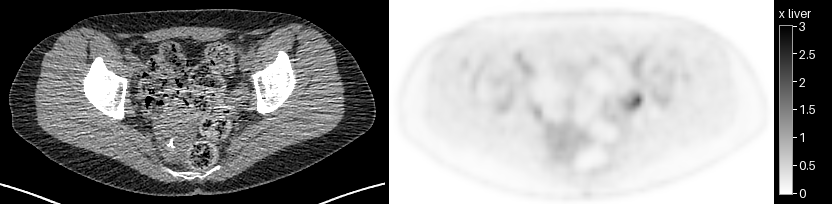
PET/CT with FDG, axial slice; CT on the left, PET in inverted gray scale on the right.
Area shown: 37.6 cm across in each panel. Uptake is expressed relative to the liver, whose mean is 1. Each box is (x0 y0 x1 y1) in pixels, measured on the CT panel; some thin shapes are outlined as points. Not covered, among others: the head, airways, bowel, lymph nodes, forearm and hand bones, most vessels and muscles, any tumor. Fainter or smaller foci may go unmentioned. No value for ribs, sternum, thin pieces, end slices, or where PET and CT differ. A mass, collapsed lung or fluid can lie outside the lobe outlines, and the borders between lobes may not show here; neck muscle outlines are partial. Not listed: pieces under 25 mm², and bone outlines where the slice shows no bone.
Pelvis.
| Structure | Location | Uptake |
|---|---|---|
| left external iliac or femoral artery | (248 48 254 56) | - |
| right external iliac or femoral artery | (125 49 133 59) | - |
| left external iliac or femoral vein | (238 54 251 71) | - |
| right external iliac or femoral vein | (131 57 141 73) | - |
| left gluteus maximus | outline 337,89 341,92 341,113 330,128 274,151 247,170 239,173 226,171 232,158 258,137 316,111 | about 0.2 x liver |
| right gluteus maximus | outline 40,100 71,120 119,135 156,163 167,176 164,179 149,176 130,165 55,136 43,127 38,117 | about 0.2 x liver |
| left gluteus medius | (285 41 339 117) | about 0.2 x liver |
| right gluteus medius | (38 45 80 117) | about 0.3 x liver |
| left gluteus minimus | (285 48 308 108) | about 0.3 x liver |
| right gluteus minimus | outline 77,52 80,52 84,93 97,113 75,99 69,84 69,66 | about 0.3 x liver |
| left iliopsoas muscle | (252 29 293 68) | about 0.3 x liver |
| right iliopsoas muscle | (91 35 130 76) | about 0.3 x liver |
| left iliac bone and acetabulum | (252 51 294 113) | about 0.5 x liver |
| right iliac bone and acetabulum | (85 57 127 119) | about 0.4 x liver |
| coccyx or lowest sacrum | (166 166 219 179) | - |